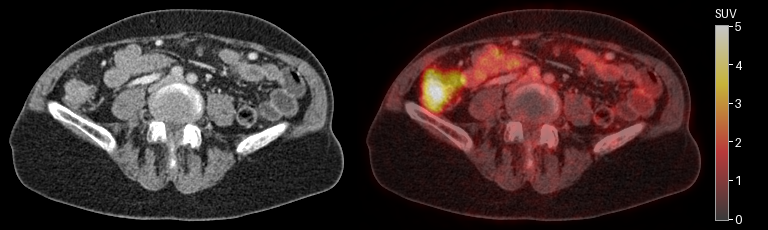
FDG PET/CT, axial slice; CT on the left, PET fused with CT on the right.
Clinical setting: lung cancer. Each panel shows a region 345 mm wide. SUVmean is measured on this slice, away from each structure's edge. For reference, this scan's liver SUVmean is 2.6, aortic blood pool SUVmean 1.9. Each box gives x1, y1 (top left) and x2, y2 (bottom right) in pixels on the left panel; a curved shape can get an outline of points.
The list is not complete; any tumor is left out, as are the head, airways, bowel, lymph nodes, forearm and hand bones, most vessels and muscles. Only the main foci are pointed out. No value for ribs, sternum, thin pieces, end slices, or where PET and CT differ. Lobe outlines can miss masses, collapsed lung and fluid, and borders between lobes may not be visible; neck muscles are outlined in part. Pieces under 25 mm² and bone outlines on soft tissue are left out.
Lower abdomen, at the iliac crests.
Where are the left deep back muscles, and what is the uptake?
At x1=180 y1=150 x2=229 y2=191; SUVmean 0.6.
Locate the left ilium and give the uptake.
Outline 280,122 288,124 273,140 246,154 235,151 244,139; SUVmean 1.0.
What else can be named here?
Right ilium: outline 49,101 57,102 105,129 116,142 113,151 104,149 74,124 53,117 47,109; SUVmean 0.8
Vertebrae (parts of two levels): x1=170 y1=84 x2=200 y2=109 and x1=147 y1=121 x2=163 y2=140 and x1=184 y1=125 x2=200 y2=146 and x1=155 y1=130 x2=165 y2=140 and x1=183 y1=133 x2=194 y2=146
Left common iliac artery: x1=187 y1=73 x2=197 y2=83
Right iliac vein: x1=152 y1=84 x2=159 y2=91
Right common iliac artery: x1=170 y1=67 x2=182 y2=77
Left psoas: x1=207 y1=93 x2=234 y2=124; SUVmean 0.8
Right gluteus medius: x1=63 y1=122 x2=94 y2=144
Left iliac vein: x1=175 y1=76 x2=183 y2=81
Right deep back muscles: x1=117 y1=141 x2=166 y2=186; SUVmean 0.6
Right psoas: x1=112 y1=87 x2=143 y2=118; SUVmean 0.9
There is also increased uptake at x1=69 y1=74 x2=87 y2=105 (peak above SUV 5, the top of the scale), outside the named organs.